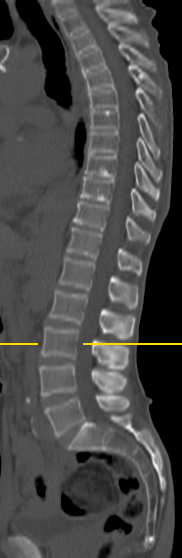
Sagittal CT along the spine; the yellow line, broken over the vertebra, marks the level of the next picture.
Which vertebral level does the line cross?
The line crosses the L3 vertebral body.
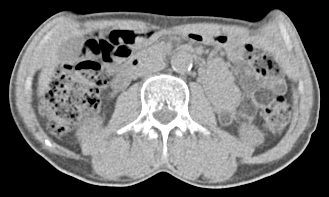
Axial CT, soft-tissue window.
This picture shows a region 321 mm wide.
Tissue areas on this L3 slice:
Subcutaneous fat: 41 cm²
Visceral fat: 34 cm²
Skeletal muscle: 131 cm², mean density 42 HU